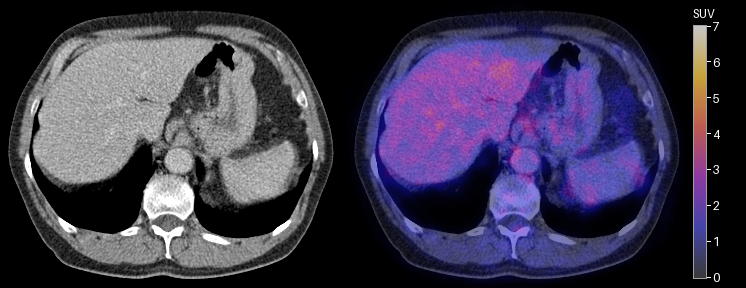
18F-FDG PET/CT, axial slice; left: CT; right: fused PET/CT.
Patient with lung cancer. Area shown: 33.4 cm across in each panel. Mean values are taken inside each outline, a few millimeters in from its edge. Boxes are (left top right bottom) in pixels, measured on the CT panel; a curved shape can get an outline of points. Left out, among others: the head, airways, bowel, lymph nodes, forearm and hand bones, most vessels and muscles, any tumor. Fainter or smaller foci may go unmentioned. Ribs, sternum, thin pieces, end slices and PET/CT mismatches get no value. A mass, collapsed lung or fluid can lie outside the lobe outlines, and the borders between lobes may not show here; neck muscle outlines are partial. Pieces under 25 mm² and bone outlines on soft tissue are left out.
Abdominal level.
[{"structure": "liver", "location": "(39 37 213 170)", "uptake": "SUVmean about 2.3"}, {"structure": "spleen", "location": "(220 149 278 201)", "uptake": "SUVmean about 1.6, below the liver"}, {"structure": "stomach", "location": "(190 41 256 155)", "uptake": "SUVmean about 1.5, below the liver"}, {"structure": "aorta", "location": "(164 149 192 172)", "uptake": "SUVmean about 1.9, below the liver"}, {"structure": "inferior vena cava", "location": "(132 123 148 135)"}, {"structure": "left deep back muscles", "location": "(173 237 256 265)", "uptake": "SUVmean about 0.9"}, {"structure": "right deep back muscles", "location": "(81 237 162 260)", "uptake": "SUVmean about 0.9"}, {"structure": "vertebra", "location": "(144 186 192 219) and (153 226 182 257)", "uptake": "SUVmean about 1.5"}, {"structure": "right ribs", "location": "(32 100 38 111) and (24 153 31 175) and (58 216 75 231) and (120 227 136 235)"}, {"structure": "left ribs", "location": "(297 92 306 105) and (313 140 317 157) and (273 220 289 234) and (204 235 229 243)"}]